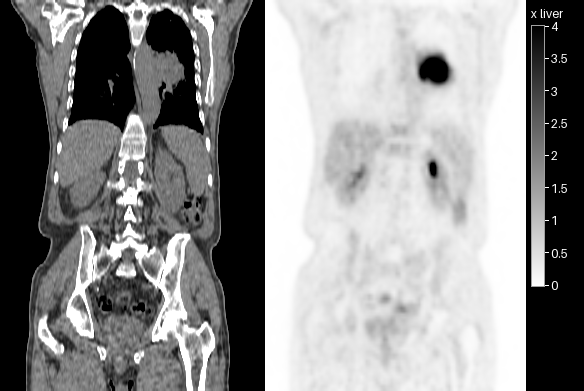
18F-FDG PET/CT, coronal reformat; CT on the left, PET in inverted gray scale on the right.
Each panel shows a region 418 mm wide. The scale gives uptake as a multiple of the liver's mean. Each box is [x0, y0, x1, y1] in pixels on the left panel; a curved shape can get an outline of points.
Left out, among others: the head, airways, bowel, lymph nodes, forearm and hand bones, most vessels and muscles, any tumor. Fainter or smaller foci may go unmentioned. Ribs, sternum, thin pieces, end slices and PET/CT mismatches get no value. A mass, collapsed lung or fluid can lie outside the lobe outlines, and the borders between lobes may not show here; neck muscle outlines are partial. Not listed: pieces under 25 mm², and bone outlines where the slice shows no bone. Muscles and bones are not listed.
The plane lies in the back part of the trunk.
Urinary bladder [109, 316, 141, 331]: peak uptake 1.3 times the liver's mean. Left kidney, [154, 150, 184, 209], mean uptake 1.6 times the liver's. Right kidney [70, 172, 104, 205]: mean uptake 1.4 times the liver's. Liver [59, 119, 119, 187]: mean uptake on this slice 1.1 times the whole liver's mean. Left lower lobe [153, 84, 202, 134]: mean uptake 0.3 times the liver's. Right lower lobe, [68, 53, 133, 130], mean uptake 0.4 times the liver's. Right middle lobe: [75, 75, 83, 83]. The left upper lobe is at outline 163,9 169,9 169,12 170,13 172,13 172,15 173,16 177,16 177,18 178,19 181,19 181,21 183,22 183,24 185,25 185,27 187,28 187,30 189,31 189,33 190,34 190,43 192,44 192,46 193,47 193,80 194,81 194,99 194,91 193,90 191,90 191,88 190,87 188,87 188,81 190,81 191,80 190,69 188,68 188,66 187,65 185,65 185,63 183,62 183,59 182,58 181,53 180,52 177,52 177,50 176,49 152,49 152,47 150,46 150,44 149,43 147,43 147,28 149,28 150,27 150,22 151,21 151,19 153,18 153,16 157,16 158,15 158,13 162,13 163,12, mean uptake 0.2 times the liver's. Right upper lobe [77, 6, 129, 68]: mean uptake 0.2 times the liver's. The spleen is at [161, 125, 207, 196], mean uptake 0.8 times the liver's. Aorta, [134, 44, 160, 124], mean uptake 0.7 times the liver's.
On PET there is increased uptake at [163, 160, 173, 177], in or next to the left kidney (peak above 4 times the liver's mean, the top of the scale). Increased uptake in or close to the right kidney lies at [88, 181, 89, 184] and [90, 169, 97, 177]; brightest of these: peak uptake 2.6 times the liver's mean.
Increased uptake in the chest, left of the midline, next to the left upper lobe and the left lower lobe covers [152, 53, 187, 87] (peak above 4 times the liver's mean, the top of the scale).